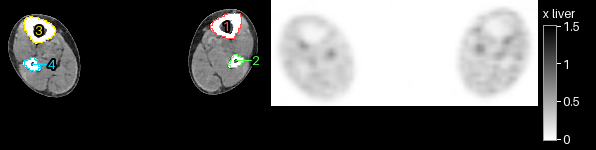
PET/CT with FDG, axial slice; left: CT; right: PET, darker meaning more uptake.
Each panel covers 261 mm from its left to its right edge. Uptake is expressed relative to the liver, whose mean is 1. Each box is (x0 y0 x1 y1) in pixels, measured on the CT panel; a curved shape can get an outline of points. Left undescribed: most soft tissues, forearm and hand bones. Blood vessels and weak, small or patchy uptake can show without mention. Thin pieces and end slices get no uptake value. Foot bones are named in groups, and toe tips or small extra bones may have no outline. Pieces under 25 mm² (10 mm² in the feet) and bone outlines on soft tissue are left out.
The slice passes through the lower legs.
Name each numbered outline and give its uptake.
1: left tibia, mean uptake 0.1 times the liver's
2: left fibula
3: right tibia, mean uptake 0.1 times the liver's
4: right fibula